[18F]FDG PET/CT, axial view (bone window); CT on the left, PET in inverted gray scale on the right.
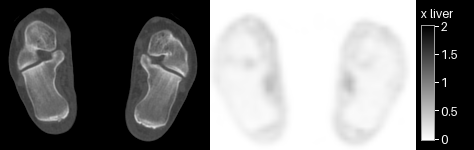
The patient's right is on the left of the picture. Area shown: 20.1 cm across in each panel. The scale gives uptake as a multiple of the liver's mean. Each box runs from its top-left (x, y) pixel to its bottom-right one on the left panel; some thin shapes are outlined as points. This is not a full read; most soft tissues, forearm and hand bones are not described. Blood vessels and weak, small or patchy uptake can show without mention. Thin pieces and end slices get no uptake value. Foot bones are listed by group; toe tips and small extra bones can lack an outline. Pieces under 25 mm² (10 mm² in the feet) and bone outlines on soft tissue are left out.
The slice passes through the ankles or feet.
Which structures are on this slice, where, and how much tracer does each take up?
Left tarsal bones, (134, 30) to (188, 128), mean uptake 0.1 times the liver's. The right tarsal bones are at (17, 20) to (68, 122), mean uptake 0.1 times the liver's.